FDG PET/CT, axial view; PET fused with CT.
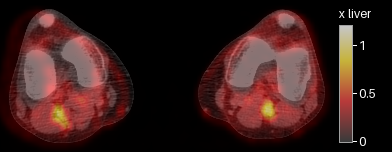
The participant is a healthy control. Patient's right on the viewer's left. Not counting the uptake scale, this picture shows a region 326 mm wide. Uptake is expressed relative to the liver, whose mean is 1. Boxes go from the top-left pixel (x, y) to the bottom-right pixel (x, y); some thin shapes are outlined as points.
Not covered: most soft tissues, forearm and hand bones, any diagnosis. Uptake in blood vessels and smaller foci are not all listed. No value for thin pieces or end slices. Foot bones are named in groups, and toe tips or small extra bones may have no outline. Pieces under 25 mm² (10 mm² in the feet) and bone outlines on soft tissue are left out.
At or near the knees.
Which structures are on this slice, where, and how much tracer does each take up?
Outlined structures:
- Left femur: (226, 36) to (310, 100); mean uptake 0.1 times the liver's
- Right femur: (58, 36) to (105, 87) and (23, 48) to (56, 99); mean uptake 0.1 times the liver's
- Left patella: (277, 13) to (294, 27)
- Right patella: (38, 13) to (54, 27)